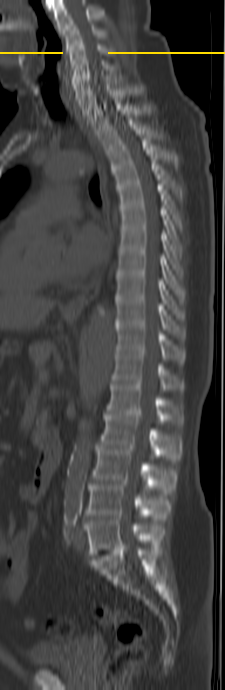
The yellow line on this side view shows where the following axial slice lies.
The slice is at C4.
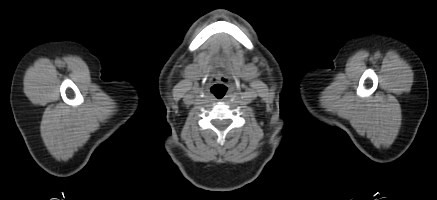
Axial CT, soft-tissue window.
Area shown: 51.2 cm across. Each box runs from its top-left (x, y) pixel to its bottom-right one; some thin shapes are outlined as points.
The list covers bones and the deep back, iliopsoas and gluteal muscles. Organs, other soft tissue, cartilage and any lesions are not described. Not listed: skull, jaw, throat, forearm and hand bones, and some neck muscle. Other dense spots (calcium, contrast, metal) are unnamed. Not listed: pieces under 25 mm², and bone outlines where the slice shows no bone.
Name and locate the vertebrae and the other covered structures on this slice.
Structures:
- C4 vertebra: (199, 105) to (244, 144)
- Left humerus: (357, 70) to (377, 96)
- Right humerus: (61, 80) to (82, 106)